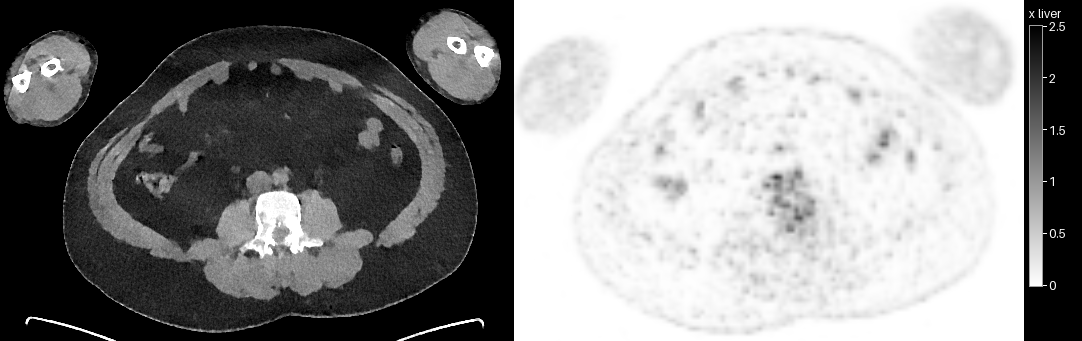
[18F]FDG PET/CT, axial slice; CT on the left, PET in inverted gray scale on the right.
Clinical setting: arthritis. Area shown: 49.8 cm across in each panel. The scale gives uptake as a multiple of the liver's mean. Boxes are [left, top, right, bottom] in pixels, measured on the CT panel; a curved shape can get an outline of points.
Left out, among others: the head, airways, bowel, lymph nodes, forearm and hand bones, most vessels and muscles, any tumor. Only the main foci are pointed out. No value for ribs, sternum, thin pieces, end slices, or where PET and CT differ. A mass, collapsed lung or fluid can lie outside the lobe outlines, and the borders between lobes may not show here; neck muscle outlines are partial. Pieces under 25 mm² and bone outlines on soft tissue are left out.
The slice passes through the abdomen.
On this slice:
Aorta: [273, 169, 287, 182]
IVC: [247, 171, 271, 190]; about 1.0 x liver
Left paraspinal muscles: [291, 246, 356, 291]; about 0.2 x liver
Right paraspinal muscles: [209, 253, 280, 297]; about 0.2 x liver
Left psoas muscle: [301, 193, 337, 234]; about 0.2 x liver
Right psoas muscle: [218, 201, 253, 245]; about 0.2 x liver
Vertebra: [239, 191, 321, 256]; about 0.7 x liver